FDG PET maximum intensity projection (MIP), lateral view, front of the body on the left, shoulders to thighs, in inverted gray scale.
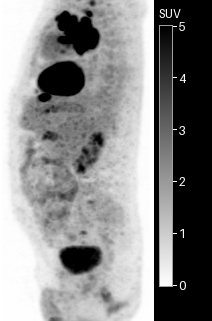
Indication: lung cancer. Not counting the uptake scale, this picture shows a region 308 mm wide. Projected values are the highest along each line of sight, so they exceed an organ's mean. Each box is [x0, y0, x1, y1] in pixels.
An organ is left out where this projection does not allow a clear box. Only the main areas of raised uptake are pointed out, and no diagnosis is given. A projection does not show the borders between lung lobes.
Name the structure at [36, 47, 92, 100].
Heart, peak above SUV 5, the top of the scale.
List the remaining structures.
Kidney region: [66, 127, 110, 180]; peak above SUV 5, the top of the scale
An area of increased uptake lies at the level of the chest, covering [44, 7, 100, 59]; peak above SUV 5, the top of the scale. There is a focus of increased uptake at the level of the chest (peak SUV 4.5 in this picture), at [86, 0, 96, 7].
Further areas of uptake project over the abdomen or pelvis at [60, 245, 100, 275]; peak above SUV 5, the top of the scale.